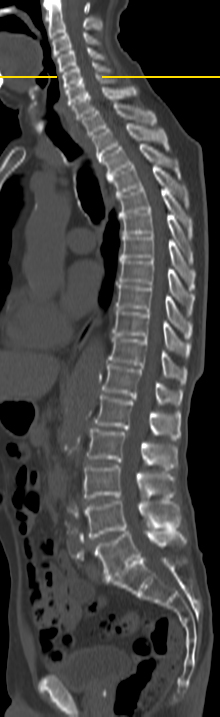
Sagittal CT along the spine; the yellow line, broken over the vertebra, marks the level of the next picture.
Level: C5.
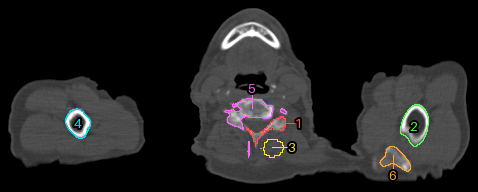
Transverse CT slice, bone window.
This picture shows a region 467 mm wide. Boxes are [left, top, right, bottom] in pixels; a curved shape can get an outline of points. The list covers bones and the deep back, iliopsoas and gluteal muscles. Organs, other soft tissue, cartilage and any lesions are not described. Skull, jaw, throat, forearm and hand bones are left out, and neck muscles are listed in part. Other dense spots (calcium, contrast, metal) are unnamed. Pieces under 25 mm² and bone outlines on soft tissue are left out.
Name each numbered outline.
1: C6
2: left humerus
3: left paraspinal muscles (part)
4: right humerus
5: C5
6: left scapula
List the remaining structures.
Right paraspinal muscles (part): [227, 144, 239, 154]